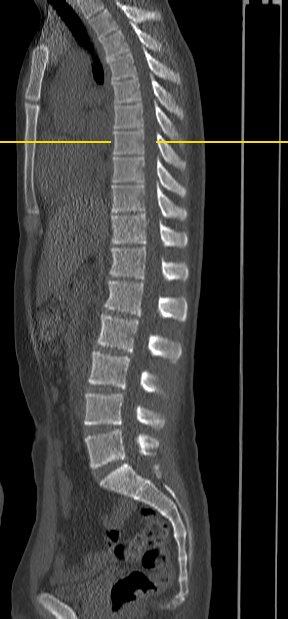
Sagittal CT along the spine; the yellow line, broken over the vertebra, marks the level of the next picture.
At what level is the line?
Level: T8.
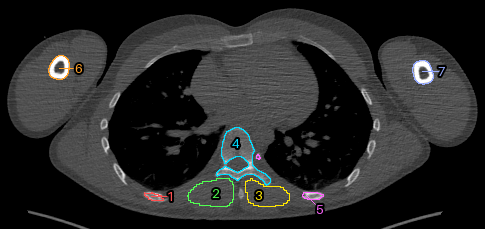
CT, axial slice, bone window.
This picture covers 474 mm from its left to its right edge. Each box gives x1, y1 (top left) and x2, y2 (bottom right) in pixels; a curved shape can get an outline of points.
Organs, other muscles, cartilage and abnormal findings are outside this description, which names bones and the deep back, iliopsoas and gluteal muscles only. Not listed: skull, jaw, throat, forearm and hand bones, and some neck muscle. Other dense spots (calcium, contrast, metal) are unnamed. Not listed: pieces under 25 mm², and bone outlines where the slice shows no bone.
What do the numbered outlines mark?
1: right 8th rib
2: right deep back muscles
3: left deep back muscles
4: T8 vertebra
5: left 8th rib
6: right humerus
7: left humerus
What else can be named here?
Part of T7: x1=239 y1=189 x2=243 y2=197
Left 3rd rib: x1=303 y1=38 x2=332 y2=56
Left 4th rib: x1=362 y1=89 x2=371 y2=103
Left 5th rib: x1=374 y1=119 x2=379 y2=129
Left 6th rib: x1=368 y1=140 x2=375 y2=156
Left 7th rib: x1=346 y1=169 x2=358 y2=185
Right 3rd rib: x1=145 y1=49 x2=174 y2=66
Right 4th rib: x1=110 y1=92 x2=119 y2=106
Right 5th rib: x1=100 y1=119 x2=106 y2=128
Right 6th rib: x1=102 y1=137 x2=108 y2=152
Right 7th rib: x1=113 y1=164 x2=124 y2=182
Sternum: x1=223 y1=34 x2=253 y2=46